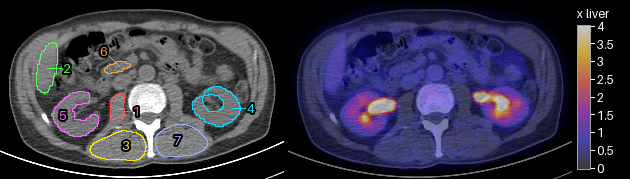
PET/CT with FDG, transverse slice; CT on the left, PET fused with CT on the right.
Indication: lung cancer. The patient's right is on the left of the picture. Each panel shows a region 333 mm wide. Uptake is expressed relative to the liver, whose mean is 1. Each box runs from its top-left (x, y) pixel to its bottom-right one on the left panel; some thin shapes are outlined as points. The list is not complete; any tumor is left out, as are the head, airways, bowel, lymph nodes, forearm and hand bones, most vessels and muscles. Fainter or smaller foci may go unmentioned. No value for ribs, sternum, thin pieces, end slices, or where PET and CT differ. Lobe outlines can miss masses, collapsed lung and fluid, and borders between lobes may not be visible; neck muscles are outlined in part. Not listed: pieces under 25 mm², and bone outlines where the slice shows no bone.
The slice passes through the abdomen.
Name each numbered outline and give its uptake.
1: right psoas muscle, about 0.2 x liver
2: liver, mean uptake on this slice 0.9 times the whole liver's mean
3: right paraspinal muscles, about 0.4 x liver
4: left kidney, about 1.7 x liver
5: right kidney, about 1.4 x liver
6: pancreas
7: left paraspinal muscles, about 0.4 x liver
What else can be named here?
Aorta: (139, 65) to (154, 80); about 0.9 x liver
IVC: (112, 74) to (130, 89)
Left psoas muscle: (165, 84) to (181, 115); about 0.3 x liver
Vertebra: (128, 84) to (165, 114) and outline (137, 121) (146, 125) (150, 125) (154, 121) (158, 122) (158, 127) (152, 134) (152, 156) (148, 156) (148, 140) (145, 133) (136, 127) (135, 122); about 1.0 x liver
Right rib: (42, 114) to (47, 122)
Increased uptake in or close to the left kidney lies at (184, 91) to (231, 118); peak above the display maximum of 4 x liver. Increased uptake in or close to the right kidney lies at (71, 97) to (108, 124); peak above the display maximum of 4 x liver.